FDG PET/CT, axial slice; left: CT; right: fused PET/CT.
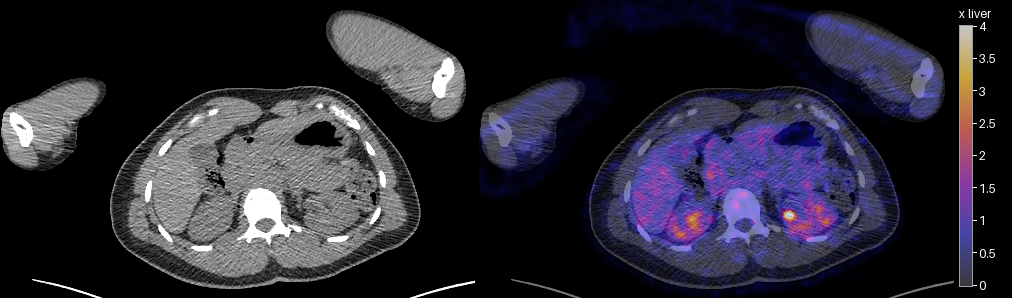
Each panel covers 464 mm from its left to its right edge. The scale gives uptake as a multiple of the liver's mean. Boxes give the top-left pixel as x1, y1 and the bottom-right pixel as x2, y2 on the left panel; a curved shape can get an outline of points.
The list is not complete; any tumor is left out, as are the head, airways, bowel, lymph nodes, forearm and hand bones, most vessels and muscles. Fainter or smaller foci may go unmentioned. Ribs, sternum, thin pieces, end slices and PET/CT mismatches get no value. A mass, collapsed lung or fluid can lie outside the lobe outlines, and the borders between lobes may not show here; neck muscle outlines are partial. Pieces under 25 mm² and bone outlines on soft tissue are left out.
The slice passes through the abdomen.
Gallbladder, x1=190 y1=144 x2=217 y2=166, about 1.1 x liver. Left kidney x1=305 y1=193 x2=358 y2=232: about 1.5 x liver. The right kidney is at x1=187 y1=198 x2=234 y2=241, about 1.6 x liver. Liver, x1=152 y1=118 x2=235 y2=232 and x1=253 y1=115 x2=323 y2=138, here 1.0 times the whole liver's mean. The pancreas is at x1=230 y1=144 x2=301 y2=177, about 0.8 x liver. Stomach with its contents, x1=249 y1=119 x2=352 y2=160, about 0.6 x liver. Aorta x1=262 y1=172 x2=283 y2=189: about 1.0 x liver. The IVC is at x1=229 y1=173 x2=251 y2=191, about 1.0 x liver. Left paraspinal muscles x1=274 y1=233 x2=333 y2=266: about 0.2 x liver. The right paraspinal muscles are at x1=197 y1=240 x2=267 y2=272, about 0.2 x liver. Right psoas muscle at x1=240 y1=214 x2=245 y2=226. Left humerus x1=432 y1=58 x2=453 y2=97: about 0.3 x liver. Right humerus, x1=10 y1=112 x2=32 y2=146, about 0.4 x liver. Vertebra, x1=243 y1=188 x2=290 y2=241, about 1.0 x liver. The right ribs are at x1=160 y1=140 x2=171 y2=153 and x1=146 y1=182 x2=151 y2=199 and x1=158 y1=225 x2=171 y2=241 and x1=192 y1=247 x2=211 y2=250. Left ribs at x1=349 y1=119 x2=359 y2=127 and x1=366 y1=142 x2=374 y2=153 and x1=380 y1=171 x2=385 y2=186 and x1=371 y1=208 x2=379 y2=222 and x1=328 y1=236 x2=347 y2=241.
Increased uptake in or close to the left kidney lies at x1=303 y1=210 x2=316 y2=221, x1=317 y1=224 x2=331 y2=229 and x1=342 y1=218 x2=350 y2=224; highest among them: peak above the display maximum of 4 x liver. Increased uptake in or close to the right kidney lies at x1=195 y1=224 x2=206 y2=237 and x1=207 y1=212 x2=221 y2=229; highest among them: up to 3.0 x liver.